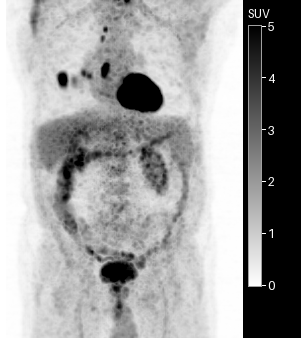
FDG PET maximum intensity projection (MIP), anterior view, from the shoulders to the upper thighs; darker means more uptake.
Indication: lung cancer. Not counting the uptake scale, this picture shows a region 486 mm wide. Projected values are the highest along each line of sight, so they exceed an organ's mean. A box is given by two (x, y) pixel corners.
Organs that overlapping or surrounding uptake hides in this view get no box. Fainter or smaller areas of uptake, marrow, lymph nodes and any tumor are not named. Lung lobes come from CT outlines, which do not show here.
[{"structure": "heart", "location": "(87, 67)-(165, 119)", "uptake": "peak above SUV 5, the top of the scale"}, {"structure": "liver", "location": "(34, 109)-(143, 183)", "uptake": "projected value about SUV 2.6"}, {"structure": "spleen", "location": "(141, 115)-(195, 180)", "uptake": "projected value about SUV 2.1"}, {"structure": "right kidney", "location": "(60, 124)-(95, 185)", "uptake": "peak above SUV 5, the top of the scale"}, {"structure": "left kidney", "location": "(136, 140)-(171, 197)", "uptake": "peak above SUV 5, the top of the scale"}, {"structure": "urinary bladder", "location": "(99, 257)-(138, 284)", "uptake": "peak above SUV 5, the top of the scale"}]
There is a focus of increased uptake in the right lung field, in or next to the right lower lobe (peak above SUV 5, the top of the scale), at (56, 71)-(68, 87). There is a focus of increased uptake in the chest, near the midline (peak above SUV 5, the top of the scale), at (100, 61)-(111, 78). Focal uptake in the lower neck, left of the midline, at (123, 0)-(131, 5): peak above SUV 5, the top of the scale. A focus of increased uptake lies in the chest, near the midline, at (102, 26)-(108, 33); peak SUV 4.9 in this picture. Focal uptake in the chest, right of the midline, at (80, 70)-(92, 80): peak SUV 4.5 in this picture. A focus of increased uptake lies in the chest, right of the midline, at (100, 35)-(105, 42); peak SUV 4.1 in this picture.
Further areas of uptake project over the abdomen or pelvis at (62, 147)-(85, 173), (112, 284)-(120, 293), (62, 191)-(68, 201) and (120, 279)-(125, 284); brightest of these: peak above SUV 5, the top of the scale.